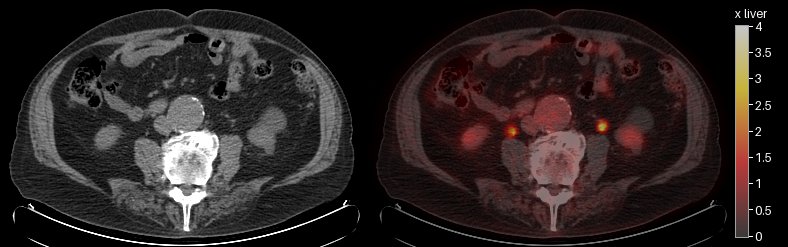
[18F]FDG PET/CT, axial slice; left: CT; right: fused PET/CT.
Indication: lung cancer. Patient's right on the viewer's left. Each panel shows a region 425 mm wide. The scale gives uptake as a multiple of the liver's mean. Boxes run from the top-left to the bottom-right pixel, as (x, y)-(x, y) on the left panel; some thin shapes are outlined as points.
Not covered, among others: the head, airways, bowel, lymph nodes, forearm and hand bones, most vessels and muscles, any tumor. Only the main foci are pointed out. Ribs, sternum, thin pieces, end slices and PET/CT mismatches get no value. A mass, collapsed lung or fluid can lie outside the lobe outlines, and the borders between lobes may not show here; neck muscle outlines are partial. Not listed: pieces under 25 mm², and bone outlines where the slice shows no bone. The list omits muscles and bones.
Abdominal level.
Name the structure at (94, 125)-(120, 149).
Right kidney.
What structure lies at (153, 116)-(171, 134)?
IVC, about 0.6 x liver.
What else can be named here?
Aorta: (169, 96)-(203, 131); about 0.8 x liver
Left kidney: (248, 113)-(284, 147); about 0.9 x liver
There is also increased uptake at (142, 128)-(148, 134) (up to 2.8 x liver), outside the named organs. Uptake is also increased at (231, 123)-(239, 130) (up to 3.7 x liver).